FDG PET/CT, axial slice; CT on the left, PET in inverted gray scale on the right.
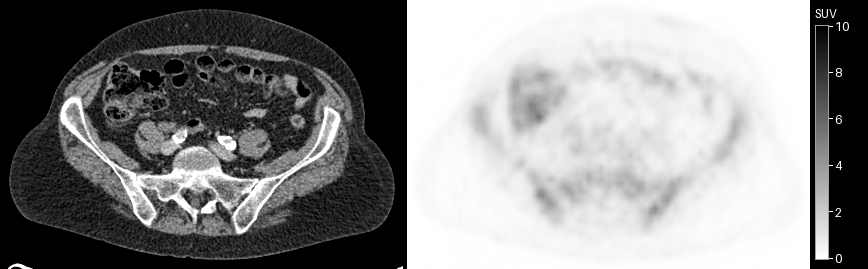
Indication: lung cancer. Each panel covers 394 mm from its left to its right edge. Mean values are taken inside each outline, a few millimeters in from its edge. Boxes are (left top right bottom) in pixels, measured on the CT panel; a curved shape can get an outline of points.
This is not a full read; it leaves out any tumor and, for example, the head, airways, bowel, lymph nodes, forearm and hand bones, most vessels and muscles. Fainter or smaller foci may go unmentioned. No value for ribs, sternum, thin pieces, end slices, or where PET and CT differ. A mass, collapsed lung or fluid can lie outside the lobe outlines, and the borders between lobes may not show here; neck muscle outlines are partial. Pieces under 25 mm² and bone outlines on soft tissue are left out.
Pelvis.
[{"structure": "left iliac artery", "location": "(219 136 235 149)"}, {"structure": "right iliac artery", "location": "(173 128 186 142)"}, {"structure": "left iliac vein", "location": "(210 142 235 161)"}, {"structure": "right iliac vein", "location": "(160 142 176 155)"}, {"structure": "left deep back muscles", "location": "(200 216 229 235)", "uptake": "SUVmean about 0.8"}, {"structure": "right deep back muscles", "location": "(157 208 189 233)", "uptake": "SUVmean about 0.8"}, {"structure": "left gluteus maximus", "location": "(259 211 290 229)"}, {"structure": "right gluteus maximus", "location": "(111 205 132 218)"}, {"structure": "left gluteus medius", "location": "outline 340,137 346,142 346,153 343,169 336,178 281,209 265,209 283,183 323,160", "uptake": "SUVmean about 0.7"}, {"structure": "right gluteus medius", "location": "outline 60,130 67,131 119,180 129,197 127,204 86,178 65,158 59,139", "uptake": "SUVmean about 0.7"}, {"structure": "left iliacus", "location": "outline 317,120 318,138 306,156 278,172 269,175 262,172 260,168 265,163 299,147", "uptake": "SUVmean about 0.9"}, {"structure": "left psoas", "location": "(239 130 269 156)", "uptake": "SUVmean about 1.1"}, {"structure": "right psoas", "location": "(136 122 162 153)", "uptake": "SUVmean about 1.0"}, {"structure": "right iliacus", "location": "outline 94,131 100,140 113,143 123,153 132,157 136,166 123,166 105,152 94,136", "uptake": "SUVmean about 0.9"}, {"structure": "left ilium", "location": "outline 327,105 339,116 329,149 283,178 262,203 250,226 237,233 234,211 250,195 256,182 284,173 313,150", "uptake": "SUVmean about 2.7"}, {"structure": "right ilium", "location": "outline 74,94 81,97 85,126 99,149 119,167 135,173 138,186 156,213 149,226 134,213 133,202 113,168 60,119 63,103", "uptake": "SUVmean about 2.5"}, {"structure": "sacrum", "location": "(137 165 255 221)", "uptake": "SUVmean about 2.5"}, {"structure": "vertebra", "location": "(183 147 202 152)"}]
There is increased uptake outside the named organs at (121 101 135 121) (peak SUV 5.4 in this picture).